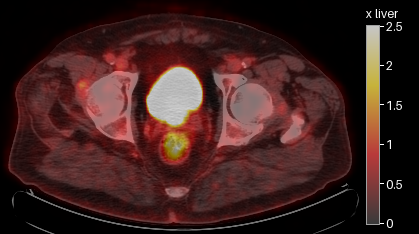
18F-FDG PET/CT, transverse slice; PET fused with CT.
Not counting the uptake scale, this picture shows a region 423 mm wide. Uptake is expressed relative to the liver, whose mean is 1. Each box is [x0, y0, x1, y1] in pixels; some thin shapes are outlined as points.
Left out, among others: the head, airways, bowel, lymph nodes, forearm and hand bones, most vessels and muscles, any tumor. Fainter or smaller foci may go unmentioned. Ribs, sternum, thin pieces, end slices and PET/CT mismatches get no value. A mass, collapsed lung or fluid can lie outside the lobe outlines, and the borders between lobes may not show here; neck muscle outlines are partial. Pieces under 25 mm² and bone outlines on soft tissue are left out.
Pelvis.
Urinary bladder [148, 65, 201, 122]: peak above 2.5 times the liver's mean, the top of the scale. The left femoral artery is at [241, 58, 250, 67]. The right external iliac or femoral artery is at [106, 54, 114, 64]. The left external iliac or femoral vein is at [227, 59, 241, 71]. Right external iliac or femoral vein: [115, 58, 127, 69]. Left gluteus maximus [195, 140, 320, 209]: mean uptake 0.3 times the liver's. Right gluteus maximus [46, 138, 153, 204]: mean uptake 0.3 times the liver's. Right gluteus medius, [29, 90, 67, 135], mean uptake 0.3 times the liver's. The right gluteus minimus is at outline 57,88 61,88 71,104 89,120 89,129 81,127 66,115 56,98, mean uptake 0.4 times the liver's. Left iliopsoas, [255, 60, 287, 82], mean uptake 0.4 times the liver's. Right iliopsoas, [65, 56, 107, 76], mean uptake 0.4 times the liver's. Left ilium, acetabulum and superior pubic ramus, [214, 74, 262, 146], mean uptake 0.5 times the liver's. Right ilium and acetabulum [91, 71, 137, 142]: mean uptake 0.5 times the liver's. The coccyx or lowest sacrum is at [166, 188, 187, 196]. Left femur [231, 82, 274, 124] and [283, 115, 302, 140]: mean uptake 0.2 times the liver's. The right femur is at [87, 83, 122, 118], mean uptake 0.4 times the liver's.
There is increased uptake at [167, 138, 181, 154] (peak above 2.5 times the liver's mean, the top of the scale).